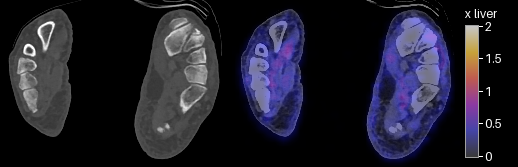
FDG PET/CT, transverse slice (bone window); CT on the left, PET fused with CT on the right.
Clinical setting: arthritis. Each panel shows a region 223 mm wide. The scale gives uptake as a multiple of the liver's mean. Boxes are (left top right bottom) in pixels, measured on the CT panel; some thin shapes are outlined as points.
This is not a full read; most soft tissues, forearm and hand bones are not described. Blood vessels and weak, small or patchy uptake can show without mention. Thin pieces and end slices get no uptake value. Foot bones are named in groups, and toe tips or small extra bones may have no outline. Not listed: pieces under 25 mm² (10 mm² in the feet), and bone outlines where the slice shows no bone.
The slice passes through the ankles or feet.
| Structure | Location | Uptake |
|---|---|---|
| left metatarsal bones | (172 18 185 26) | - |
| right metatarsal bones | (17 19 54 110) | mean uptake 0.2 times the liver's |
| left tarsal bones | (164 19 206 115) and (155 124 170 135) | mean uptake 0.2 times the liver's |